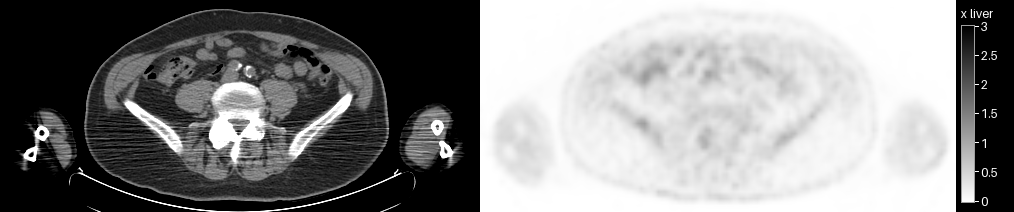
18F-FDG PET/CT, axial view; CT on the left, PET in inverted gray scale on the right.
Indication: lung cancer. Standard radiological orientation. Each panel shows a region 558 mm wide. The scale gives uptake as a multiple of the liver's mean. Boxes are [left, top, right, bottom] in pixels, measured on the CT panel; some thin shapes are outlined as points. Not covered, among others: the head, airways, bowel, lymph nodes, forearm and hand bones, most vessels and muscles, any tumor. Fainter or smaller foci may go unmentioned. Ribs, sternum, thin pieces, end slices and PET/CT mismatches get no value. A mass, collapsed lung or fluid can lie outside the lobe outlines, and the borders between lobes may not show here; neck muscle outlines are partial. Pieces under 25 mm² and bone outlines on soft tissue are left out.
Level of the iliac crests.
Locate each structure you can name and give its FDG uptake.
Left common iliac artery: [244, 66, 254, 77]. Right common iliac artery at [228, 61, 240, 70]. Left paraspinal muscles, [241, 144, 287, 179], about 0.3 x liver. Right paraspinal muscles [185, 137, 229, 178]: about 0.3 x liver. The left psoas muscle is at [262, 80, 294, 115], about 0.4 x liver. Right psoas muscle, [177, 80, 212, 112], about 0.4 x liver. Left iliac bone outline 347,94 351,95 348,106 319,129 296,157 292,157 289,150 295,137 324,116: about 0.7 x liver. Right iliac bone outline 126,101 134,103 169,127 180,141 180,150 172,149 155,130 132,113 126,107: about 0.6 x liver. Vertebrae (parts of two levels), [213, 82, 257, 99] and outline 232,110 256,111 265,123 283,128 283,131 267,127 260,139 252,134 244,136 238,143 236,154 233,140 223,135 213,141 209,137 212,122 221,112 and [213, 136, 227, 148] and [231, 151, 236, 159], about 0.5 x liver.